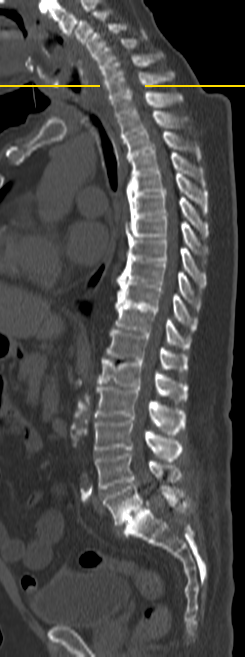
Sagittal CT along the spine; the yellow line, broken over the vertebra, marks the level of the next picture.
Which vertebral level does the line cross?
Level: C7.
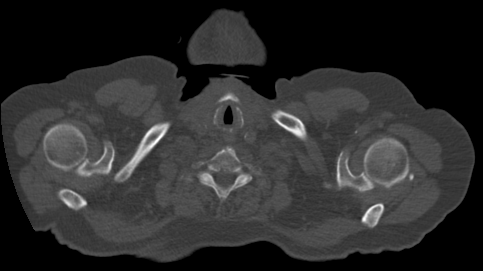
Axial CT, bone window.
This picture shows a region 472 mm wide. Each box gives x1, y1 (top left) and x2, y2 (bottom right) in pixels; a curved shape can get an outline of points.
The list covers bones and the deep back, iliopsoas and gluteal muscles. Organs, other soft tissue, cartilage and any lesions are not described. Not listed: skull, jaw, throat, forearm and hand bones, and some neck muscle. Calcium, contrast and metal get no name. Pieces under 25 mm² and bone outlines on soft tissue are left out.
| Structure | Location |
|---|---|
| C7 vertebra | outline 227,148 232,149 244,165 259,168 260,173 253,174 250,180 234,188 221,201 211,186 200,181 199,174 207,173 219,186 227,188 240,175 248,174 250,169 244,165 239,172 214,171 206,164 192,165 207,161 |
| left clavicle | x1=271 y1=109 x2=307 y2=141 |
| right clavicle | outline 161,122 170,124 166,132 125,179 114,180 114,174 131,158 146,133 |
| left humerus | x1=363 y1=137 x2=412 y2=190 |
| right humerus | x1=43 y1=123 x2=87 y2=172 |
| left scapula | x1=336 y1=153 x2=379 y2=192 and x1=362 y1=202 x2=384 y2=227 |
| right scapula | x1=71 y1=143 x2=114 y2=177 and x1=57 y1=188 x2=86 y2=210 |
| left deep back muscles (part) | x1=229 y1=187 x2=260 y2=217 |
| right deep back muscles (part) | x1=180 y1=184 x2=213 y2=212 |